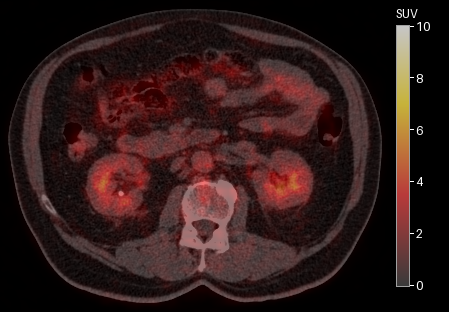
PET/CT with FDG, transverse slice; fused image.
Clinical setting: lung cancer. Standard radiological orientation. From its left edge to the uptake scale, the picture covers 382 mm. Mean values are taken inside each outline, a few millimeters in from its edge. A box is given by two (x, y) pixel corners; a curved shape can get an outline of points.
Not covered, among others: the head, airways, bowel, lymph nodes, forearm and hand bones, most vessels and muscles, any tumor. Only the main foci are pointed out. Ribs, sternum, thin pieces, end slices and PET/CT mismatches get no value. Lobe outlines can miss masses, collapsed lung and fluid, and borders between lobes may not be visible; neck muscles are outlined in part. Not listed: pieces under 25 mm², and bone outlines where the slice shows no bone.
Abdomen.
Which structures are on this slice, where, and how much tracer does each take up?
| Structure | Location | Uptake |
|---|---|---|
| left kidney | (252, 150)-(313, 209) | SUVmean 2.6 |
| right kidney | (86, 154)-(142, 215) | SUVmean 2.7 |
| pancreas | (149, 131)-(182, 153) | SUVmean 1.3 |
| aorta | (191, 151)-(213, 170) | SUVmean 2.2 |
| inferior vena cava | (171, 157)-(183, 170) | - |
| left deep back muscles | (211, 240)-(290, 279) | SUVmean 0.8 |
| right deep back muscles | (118, 240)-(194, 278) | SUVmean 0.7 |
| left psoas | (235, 190)-(246, 226) | - |
| right psoas | (161, 190)-(179, 226) | SUVmean 0.8 |
| vertebrae (parts of two levels) | (180, 180)-(236, 252) and (187, 236)-(219, 252) and (200, 254)-(203, 269) | SUVmean 1.7 |
| right rib | (43, 194)-(56, 213) | - |
On PET there is increased uptake at (274, 182)-(285, 195) and (287, 173)-(298, 190), in or next to the left kidney (highest among them: peak SUV 5.5 in this picture). On PET there is increased uptake at (97, 173)-(107, 192), in or next to the right kidney (peak SUV 5.3 in this picture).